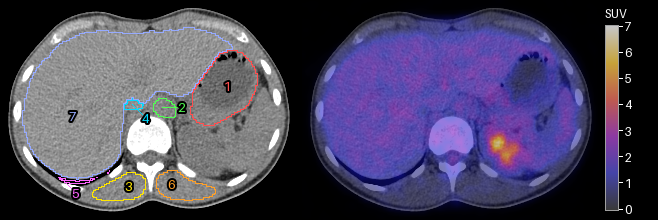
FDG PET/CT, axial view; left: CT; right: fused PET/CT.
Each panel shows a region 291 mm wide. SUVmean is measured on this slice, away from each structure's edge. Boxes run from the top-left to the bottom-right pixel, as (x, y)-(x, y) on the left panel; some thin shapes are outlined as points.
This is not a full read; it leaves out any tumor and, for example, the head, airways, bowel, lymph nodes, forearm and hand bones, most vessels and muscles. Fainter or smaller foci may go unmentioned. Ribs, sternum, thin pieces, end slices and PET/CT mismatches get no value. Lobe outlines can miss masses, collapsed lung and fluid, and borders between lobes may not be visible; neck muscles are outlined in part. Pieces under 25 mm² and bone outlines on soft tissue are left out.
Abdominal level.
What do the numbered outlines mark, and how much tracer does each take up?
1: stomach, SUVmean about 1.2, below the liver
2: aorta, SUVmean about 1.8, similar to the liver
3: right deep back muscles, SUVmean about 0.6
4: inferior vena cava
5: right lower lobe
6: left deep back muscles, SUVmean about 0.6
7: liver, SUVmean about 1.8
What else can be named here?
Left kidney: (181, 130)-(214, 157); SUVmean about 4.8, well above the liver
Spleen: (207, 87)-(274, 171); SUVmean about 1.7, similar to the liver
Vertebra: (127, 117)-(171, 154) and (138, 163)-(163, 191); SUVmean about 1.8
Right ribs: (24, 66)-(32, 79) and (13, 101)-(20, 119) and (24, 146)-(35, 165) and (109, 165)-(122, 177) and (61, 183)-(82, 189)
Left ribs: (261, 60)-(269, 72) and (273, 89)-(279, 103) and (269, 129)-(279, 148) and (178, 164)-(195, 176) and (229, 174)-(246, 185)
On PET there is increased uptake at (189, 135)-(214, 161), in or next to the left kidney (peak SUV 6.4 in this picture).